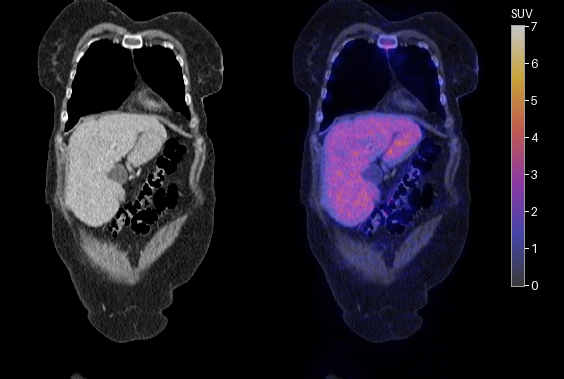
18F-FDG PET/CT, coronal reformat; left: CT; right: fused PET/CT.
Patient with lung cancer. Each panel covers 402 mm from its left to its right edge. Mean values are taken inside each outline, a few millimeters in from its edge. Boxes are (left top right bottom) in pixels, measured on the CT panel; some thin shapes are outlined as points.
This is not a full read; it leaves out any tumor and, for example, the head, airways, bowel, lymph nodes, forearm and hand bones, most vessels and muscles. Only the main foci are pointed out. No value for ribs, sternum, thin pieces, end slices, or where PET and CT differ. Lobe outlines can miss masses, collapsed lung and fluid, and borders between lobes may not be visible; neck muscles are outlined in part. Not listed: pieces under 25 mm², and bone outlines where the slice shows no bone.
The plane lies in the front part of the trunk.
| Structure | Location | Uptake |
|---|---|---|
| gallbladder | (107 163 125 183) | SUVmean 1.3, below the liver |
| liver | (65 114 166 226) | SUVmean 2.6 |
| left upper lobe | (134 47 189 117) | SUVmean 0.4, well below the liver |
| stomach | (126 133 162 172) | SUVmean 2.6, similar to the liver |
| right ventricle | (136 88 162 110) | - |
| portal and splenic vein | (110 143 115 145) | - |
| sternum | (122 36 141 48) | - |
| right ribs | (88 41 91 46) and (76 53 82 61) and (70 71 75 78) and (66 88 70 97) and (62 113 66 119) | - |
| left ribs | (165 43 172 48) and (177 56 182 65) and (183 75 187 83) and (185 94 189 104) | - |